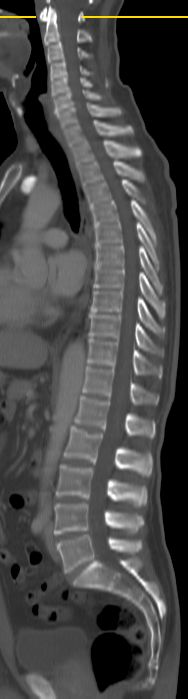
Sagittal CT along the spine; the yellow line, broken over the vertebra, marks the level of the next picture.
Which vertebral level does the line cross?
Level: C1.
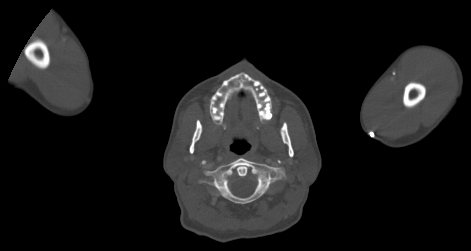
CT, axial slice, bone window.
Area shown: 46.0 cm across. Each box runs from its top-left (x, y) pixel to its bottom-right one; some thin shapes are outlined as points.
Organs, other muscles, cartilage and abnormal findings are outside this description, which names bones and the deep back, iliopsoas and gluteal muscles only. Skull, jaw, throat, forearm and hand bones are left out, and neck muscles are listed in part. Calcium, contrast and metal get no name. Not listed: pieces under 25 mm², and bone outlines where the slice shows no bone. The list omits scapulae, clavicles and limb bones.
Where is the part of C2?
At (237, 166) to (246, 176).
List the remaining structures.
C1 vertebra: outline (238, 158) (282, 168) (285, 177) (273, 180) (259, 197) (245, 203) (227, 199) (212, 183) (200, 182) (212, 183) (213, 178) (204, 172) (214, 171)